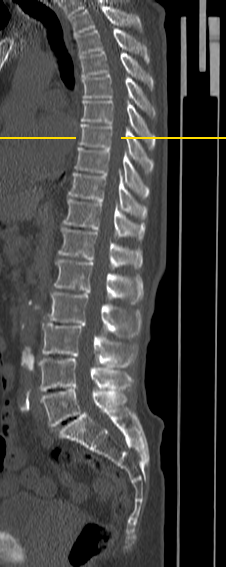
Sagittal CT along the spine; the yellow line, broken over the vertebra, marks the level of the next picture.
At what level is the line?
Level: T8.
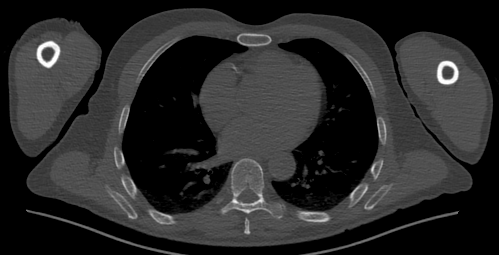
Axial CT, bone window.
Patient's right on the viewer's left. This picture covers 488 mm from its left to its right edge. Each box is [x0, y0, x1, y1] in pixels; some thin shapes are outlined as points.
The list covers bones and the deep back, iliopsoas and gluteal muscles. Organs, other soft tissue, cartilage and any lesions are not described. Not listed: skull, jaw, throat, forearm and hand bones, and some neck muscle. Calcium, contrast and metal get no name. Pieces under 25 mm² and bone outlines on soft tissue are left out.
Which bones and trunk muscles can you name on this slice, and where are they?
Part of T7 at [244, 218, 249, 232]. T8 vertebra: [221, 158, 281, 217]. Left 4th rib at [345, 53, 374, 94]. Left 5th rib: [378, 116, 386, 143]. Left 6th rib: [372, 159, 383, 178]. Left 7th rib: [348, 183, 367, 206]. The left 8th rib is at [298, 212, 329, 222]. Right 4th rib at [138, 38, 177, 80]. Right 5th rib: [119, 106, 129, 132]. Right 6th rib at [114, 147, 123, 168]. Right 7th rib: [121, 176, 135, 198]. Right 8th rib: [148, 210, 174, 223]. Sternum at [237, 33, 271, 46]. Left humerus: [436, 60, 459, 85]. Right humerus at [36, 40, 60, 68]. Left scapula: [364, 185, 390, 209]. Right scapula at outline 107,187 126,199 136,213 135,218 130,217 114,200 107,191. Left deep back muscles at [251, 212, 294, 232]. Right deep back muscles at [199, 212, 241, 231].